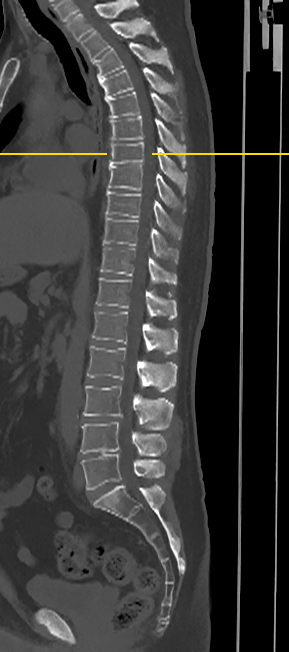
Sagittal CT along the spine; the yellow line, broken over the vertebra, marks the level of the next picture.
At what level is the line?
Level: T7.
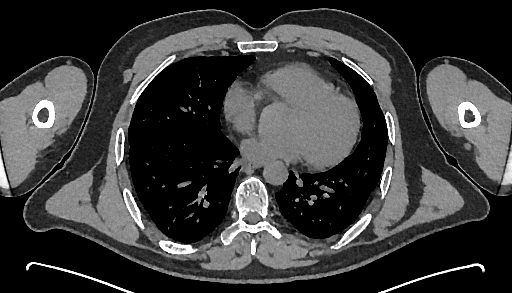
Transverse CT slice, soft-tissue window.
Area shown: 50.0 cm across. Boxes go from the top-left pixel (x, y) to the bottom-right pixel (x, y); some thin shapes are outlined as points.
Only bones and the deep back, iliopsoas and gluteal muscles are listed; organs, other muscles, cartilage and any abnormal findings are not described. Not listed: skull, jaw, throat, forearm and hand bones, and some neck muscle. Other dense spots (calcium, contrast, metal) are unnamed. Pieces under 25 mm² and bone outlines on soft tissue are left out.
[{"structure": "part of T6", "location": "(250, 243) to (255, 253)"}, {"structure": "T7 vertebra", "location": "(236, 179) to (268, 216) and (221, 222) to (277, 244)"}, {"structure": "left 4th rib", "location": "(341, 57) to (371, 82)"}, {"structure": "left 5th rib", "location": "(385, 111) to (394, 142)"}, {"structure": "left 6th rib", "location": "(381, 166) to (391, 196)"}, {"structure": "left 7th rib", "location": "outline (369, 212) (371, 212) (370, 221) (356, 236) (340, 247) (332, 247) (344, 239) (346, 232)"}, {"structure": "right 4th rib", "location": "(132, 55) to (176, 101)"}, {"structure": "right 5th rib", "location": "(115, 126) to (123, 162)"}, {"structure": "right 6th rib", "location": "(123, 186) to (142, 227)"}, {"structure": "right 7th rib", "location": "(157, 240) to (200, 253)"}, {"structure": "sternum", "location": "(237, 40) to (277, 52)"}, {"structure": "left humerus", "location": "(459, 101) to (481, 127)"}, {"structure": "right humerus", "location": "(32, 99) to (54, 127)"}, {"structure": "left deep back muscles", "location": "(258, 234) to (300, 261)"}, {"structure": "right deep back muscles", "location": "(209, 234) to (248, 259)"}]